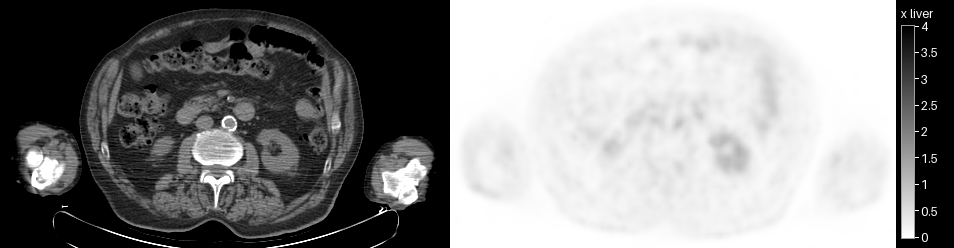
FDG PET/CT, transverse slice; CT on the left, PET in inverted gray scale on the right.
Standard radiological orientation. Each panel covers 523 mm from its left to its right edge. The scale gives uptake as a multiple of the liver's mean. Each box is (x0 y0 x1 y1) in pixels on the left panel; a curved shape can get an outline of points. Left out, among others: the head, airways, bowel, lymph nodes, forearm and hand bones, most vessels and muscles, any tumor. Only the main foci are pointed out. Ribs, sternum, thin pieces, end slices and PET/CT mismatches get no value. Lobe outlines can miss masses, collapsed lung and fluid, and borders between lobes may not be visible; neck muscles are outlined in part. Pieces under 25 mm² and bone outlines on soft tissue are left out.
Abdomen.
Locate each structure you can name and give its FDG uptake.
Gallbladder at (130 63 141 80). The left kidney is at (258 129 298 171), mean uptake 0.9 times the liver's. Right kidney: (151 136 173 155). Pancreas: (193 95 216 110). Aorta at (221 115 236 128). Inferior vena cava: (196 115 213 128). The left deep back muscles are at (221 184 278 220), mean uptake 0.2 times the liver's. Right deep back muscles, (156 185 210 216), mean uptake 0.2 times the liver's. Left psoas, (243 145 257 175), mean uptake 0.2 times the liver's. Right psoas, (177 138 191 173), mean uptake 0.3 times the liver's. Left humerus, (383 159 426 196), mean uptake 0.2 times the liver's. Right humerus: (48 162 63 181). The vertebrae (parts of two levels) are at outline 235,149 240,149 241,155 235,162 229,165 221,163 203,164 195,158 197,155 204,161 227,161 231,158 and (200 171 205 181) and (227 171 233 180) and outline 207,176 216,180 225,176 229,179 228,182 220,187 215,207 214,189 209,182 204,181. The right rib is at (102 148 108 157). The left rib is at (324 159 330 171).